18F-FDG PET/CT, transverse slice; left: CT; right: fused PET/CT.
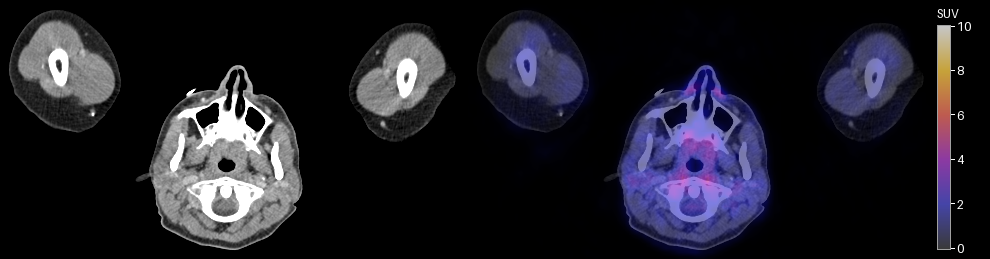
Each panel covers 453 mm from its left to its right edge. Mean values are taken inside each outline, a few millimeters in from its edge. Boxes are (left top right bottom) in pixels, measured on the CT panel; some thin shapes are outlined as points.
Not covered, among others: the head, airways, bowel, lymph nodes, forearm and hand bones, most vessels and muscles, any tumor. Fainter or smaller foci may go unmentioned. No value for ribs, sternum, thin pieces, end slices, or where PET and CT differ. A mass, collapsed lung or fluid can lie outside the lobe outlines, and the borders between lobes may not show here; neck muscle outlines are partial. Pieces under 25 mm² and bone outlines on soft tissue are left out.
Level of the upper cervical spine.
[{"structure": "left humerus", "location": "(397 58 416 97)", "uptake": "SUVmean 1.2"}, {"structure": "right humerus", "location": "(49 48 67 86)", "uptake": "SUVmean 1.5"}, {"structure": "cervical vertebrae (parts of two levels)", "location": "outline 225,177 262,190 261,196 250,201 246,213 227,222 208,216 203,211 202,201 196,196 200,194 199,190 193,189 200,181 and (220 186 230 196)", "uptake": "SUVmean 3.0"}]